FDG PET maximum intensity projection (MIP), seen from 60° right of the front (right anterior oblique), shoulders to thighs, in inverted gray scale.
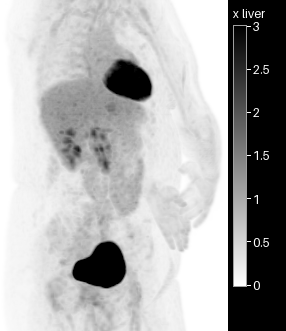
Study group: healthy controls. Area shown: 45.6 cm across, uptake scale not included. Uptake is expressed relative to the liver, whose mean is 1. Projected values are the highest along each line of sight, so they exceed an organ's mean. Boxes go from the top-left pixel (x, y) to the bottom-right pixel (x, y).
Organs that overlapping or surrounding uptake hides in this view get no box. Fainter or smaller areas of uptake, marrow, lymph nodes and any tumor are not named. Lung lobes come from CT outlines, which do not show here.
The heart is at (85, 49) to (153, 102), peak above the display maximum of 3 x liver. The liver is at (39, 77) to (148, 174), around 1.1 on the scale as projected. The left kidney is at (84, 118) to (117, 175), up to 2.4 x liver. Right kidney (54, 122) to (90, 176): up to 2.7 x liver. Bladder, (71, 249) to (127, 289), peak above the display maximum of 3 x liver.
There is also increased uptake at (88, 241) to (121, 257) on this projection (peak above the display maximum of 3 x liver).